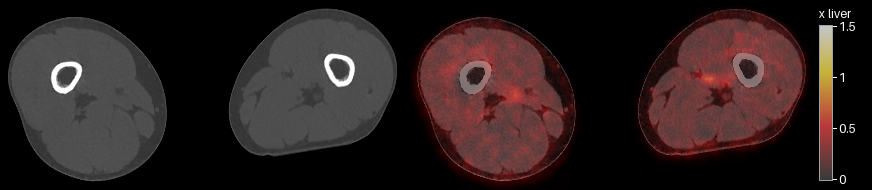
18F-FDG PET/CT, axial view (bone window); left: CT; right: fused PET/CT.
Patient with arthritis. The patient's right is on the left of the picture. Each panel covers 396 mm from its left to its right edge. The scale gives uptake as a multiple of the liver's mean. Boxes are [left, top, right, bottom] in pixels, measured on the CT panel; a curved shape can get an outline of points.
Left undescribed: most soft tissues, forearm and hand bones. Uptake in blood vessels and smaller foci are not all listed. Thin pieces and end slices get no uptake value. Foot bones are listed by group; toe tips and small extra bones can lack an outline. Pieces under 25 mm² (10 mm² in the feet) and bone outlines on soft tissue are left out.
The slice passes through the thighs.
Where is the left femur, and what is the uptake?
At [323, 52, 356, 87]; mean uptake 0.1 times the liver's.
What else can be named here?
Right femur: [50, 60, 82, 93]; mean uptake 0.1 times the liver's